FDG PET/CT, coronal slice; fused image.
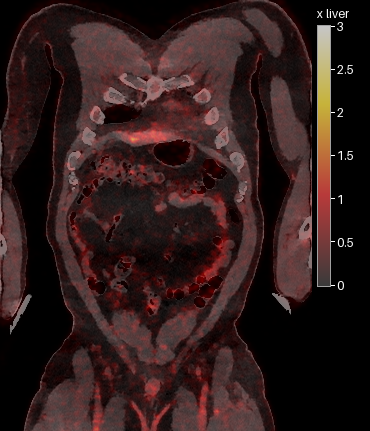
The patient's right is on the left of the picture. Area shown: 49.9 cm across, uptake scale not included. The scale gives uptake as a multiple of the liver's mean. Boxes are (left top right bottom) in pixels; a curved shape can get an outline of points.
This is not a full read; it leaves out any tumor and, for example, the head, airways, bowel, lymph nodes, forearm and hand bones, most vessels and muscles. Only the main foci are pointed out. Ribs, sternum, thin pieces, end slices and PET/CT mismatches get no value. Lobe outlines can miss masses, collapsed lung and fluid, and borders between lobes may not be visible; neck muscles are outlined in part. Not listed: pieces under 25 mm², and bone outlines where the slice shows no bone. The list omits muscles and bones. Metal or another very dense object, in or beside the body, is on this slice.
The plane lies in the front part of the trunk.
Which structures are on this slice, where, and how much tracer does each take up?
Anatomy and uptake:
Liver: (112 129 179 145); here 0.9 times the whole liver's mean
Right middle lobe: (104 105 134 120)
Stomach: (152 137 193 166); mean uptake 0.2 times the liver's